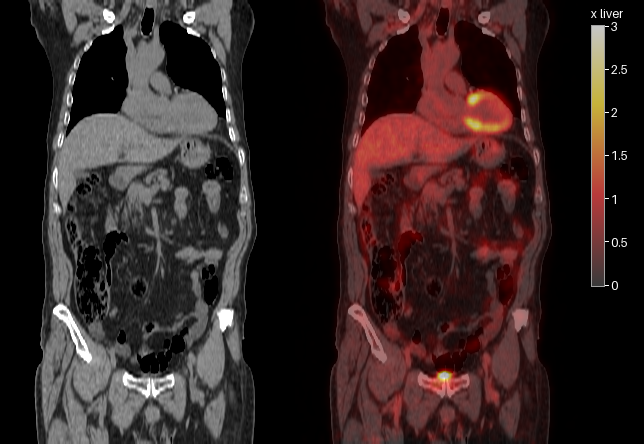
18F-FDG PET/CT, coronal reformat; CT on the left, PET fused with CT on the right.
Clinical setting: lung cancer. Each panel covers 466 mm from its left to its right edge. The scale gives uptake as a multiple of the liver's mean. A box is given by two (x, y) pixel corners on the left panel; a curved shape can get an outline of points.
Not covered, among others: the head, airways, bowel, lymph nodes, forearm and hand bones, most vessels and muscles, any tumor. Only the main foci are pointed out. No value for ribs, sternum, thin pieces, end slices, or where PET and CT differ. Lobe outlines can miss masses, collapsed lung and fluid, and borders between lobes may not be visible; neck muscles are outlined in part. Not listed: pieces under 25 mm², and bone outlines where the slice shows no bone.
The plane lies in the middle of the trunk.
| Structure | Location | Uptake |
|---|---|---|
| gallbladder | (74, 169)-(89, 177) | mean uptake 0.3 times the liver's |
| liver | outline (97, 113) (116, 113) (117, 116) (124, 116) (128, 122) (133, 122) (142, 131) (151, 134) (152, 138) (164, 138) (165, 141) (173, 141) (174, 138) (181, 138) (181, 140) (171, 152) (163, 155) (162, 158) (155, 158) (154, 162) (128, 162) (125, 156) (129, 150) (122, 149) (116, 162) (111, 162) (110, 165) (97, 165) (96, 168) (75, 168) (73, 174) (76, 187) (66, 203) (64, 215) (58, 190) (58, 166) (62, 144) (77, 122) (85, 119) (86, 116) (96, 116) | mean uptake on this slice 1.0 times the whole liver's mean |
| right lower lobe | outline (81, 109) (91, 109) (91, 112) (89, 115) (82, 115) (81, 118) (78, 118) (72, 127) (67, 130) (71, 113) (80, 113) | - |
| right middle lobe | (71, 81)-(126, 112) | mean uptake 0.2 times the liver's |
| left upper lobe | (159, 22)-(225, 115) | mean uptake 0.2 times the liver's |
| right upper lobe | (75, 25)-(127, 83) | mean uptake 0.2 times the liver's |
| pancreas | (122, 181)-(143, 230) and (155, 169)-(173, 190) | mean uptake 0.6 times the liver's |
| stomach | (180, 138)-(209, 168) and (127, 169)-(139, 174) | mean uptake 0.6 times the liver's |
| myocardium | outline (186, 91) (201, 94) (213, 106) (217, 116) (217, 124) (214, 130) (210, 130) (209, 133) (178, 133) (177, 130) (166, 127) (162, 119) (171, 119) (172, 122) (178, 122) (184, 128) (190, 128) (191, 131) (203, 131) (204, 128) (208, 128) (212, 124) (211, 113) (208, 112) (203, 102) (194, 99) (193, 96) (186, 96) (181, 102) (172, 105) (170, 100) (174, 94) (185, 94) | mean uptake 1.9 times the liver's |
| right atrium | (122, 94)-(157, 130) | mean uptake 0.7 times the liver's |
| left ventricle | (162, 97)-(212, 130) | mean uptake 1.0 times the liver's |
| right ventricle | (156, 122)-(176, 133) | - |
| aorta | (134, 44)-(164, 112) | mean uptake 0.6 times the liver's |
| left external iliac or femoral artery | (188, 353)-(195, 365) | - |
| right external iliac artery | (108, 347)-(113, 355) | - |
| left external iliac or femoral vein | (188, 363)-(195, 390) | - |
| right external iliac or femoral vein | (111, 356)-(116, 368) | - |
| portal and splenic vein | (141, 184)-(158, 199) and (124, 150)-(128, 152) | - |
| pulmonary artery | (150, 75)-(169, 93) | mean uptake 0.7 times the liver's |
| right gluteus medius | (49, 331)-(59, 355) | - |
| right gluteus minimus | (59, 322)-(72, 365) | mean uptake 0.4 times the liver's |
| left iliopsoas | (196, 319)-(222, 387) | mean uptake 0.3 times the liver's |
| right iliopsoas | outline (81, 328) (89, 338) (96, 341) (100, 347) (103, 347) (107, 353) (108, 360) (99, 378) (99, 390) (88, 402) (86, 399) (81, 399) (76, 390) (77, 385) (90, 385) (91, 381) (94, 381) (96, 377) (89, 347) (86, 346) (81, 337) | mean uptake 0.4 times the liver's |
| left pubic bone | (152, 375)-(173, 396) | mean uptake 0.8 times the liver's |
| left ilium | (218, 310)-(232, 330) | mean uptake 0.5 times the liver's |
| right ilium | outline (59, 303) (62, 303) (65, 309) (68, 310) (75, 327) (79, 331) (80, 337) (91, 356) (89, 362) (86, 362) (84, 356) (77, 352) (70, 334) (70, 328) (66, 322) (55, 315) (55, 306) (58, 306) | mean uptake 0.5 times the liver's |
| right pubic bone | (123, 372)-(149, 396) | mean uptake 1.0 times the liver's |
| left clavicle | (184, 13)-(194, 24) | - |
| right clavicle | (103, 9)-(113, 21) | - |
| right ribs | (103, 28)-(112, 33) and (84, 41)-(91, 49) and (74, 59)-(79, 68) and (69, 75)-(74, 83) and (67, 94)-(72, 105) and (65, 113)-(69, 124) and (58, 134)-(63, 146) and (54, 169)-(56, 187) | - |
| left ribs | (187, 28)-(198, 37) and (211, 50)-(215, 58) and (221, 69)-(224, 80) and (222, 88)-(225, 99) and (226, 109)-(229, 121) and (229, 128)-(234, 140) and (239, 150)-(243, 165) and (243, 188)-(246, 196) | - |
There is increased uptake at (143, 372)-(154, 380) (peak above 3 times the liver's mean, the top of the scale).